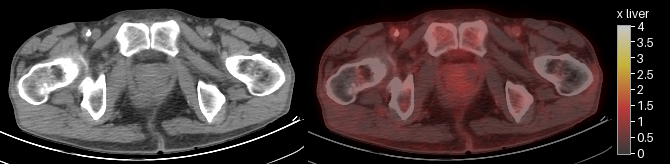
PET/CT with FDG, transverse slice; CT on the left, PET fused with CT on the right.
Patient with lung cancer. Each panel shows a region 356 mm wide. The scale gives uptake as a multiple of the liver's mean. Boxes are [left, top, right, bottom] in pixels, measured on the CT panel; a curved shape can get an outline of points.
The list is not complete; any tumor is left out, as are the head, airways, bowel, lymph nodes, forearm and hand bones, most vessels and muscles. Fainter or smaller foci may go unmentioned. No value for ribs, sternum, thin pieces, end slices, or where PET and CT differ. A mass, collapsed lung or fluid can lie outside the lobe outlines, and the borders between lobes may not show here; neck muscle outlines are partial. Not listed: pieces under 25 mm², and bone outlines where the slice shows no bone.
Pelvis.
| Structure | Location | Uptake |
|---|---|---|
| left femoral artery | [205, 27, 212, 35] | - |
| right femoral artery | [82, 28, 89, 36] | - |
| right femoral vein | [92, 29, 99, 37] | - |
| left gluteus maximus | [167, 99, 281, 135] | mean uptake 0.4 times the liver's |
| right gluteus maximus | [19, 105, 138, 141] | mean uptake 0.4 times the liver's |
| left iliopsoas | [223, 35, 245, 49] | - |
| right iliopsoas | [55, 36, 77, 50] | mean uptake 0.4 times the liver's |
| left pubic bone | [150, 21, 178, 56] | mean uptake 0.7 times the liver's |
| left ischium | [197, 81, 224, 121] | mean uptake 0.6 times the liver's |
| right pubic bone | [116, 23, 149, 56] | mean uptake 0.8 times the liver's |
| right ischium | [81, 75, 105, 119] | mean uptake 0.5 times the liver's |
| left femur | [226, 54, 284, 95] | mean uptake 0.2 times the liver's |
| right femur | [18, 55, 84, 104] | mean uptake 0.3 times the liver's |